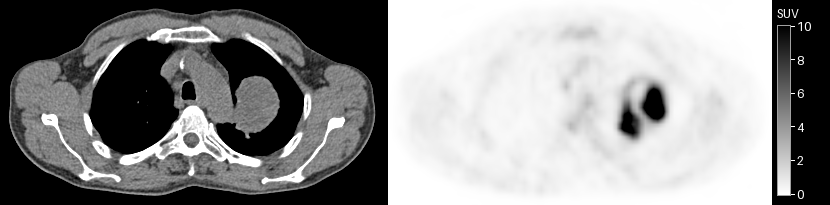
[18F]FDG PET/CT, axial view; CT on the left, PET in inverted gray scale on the right.
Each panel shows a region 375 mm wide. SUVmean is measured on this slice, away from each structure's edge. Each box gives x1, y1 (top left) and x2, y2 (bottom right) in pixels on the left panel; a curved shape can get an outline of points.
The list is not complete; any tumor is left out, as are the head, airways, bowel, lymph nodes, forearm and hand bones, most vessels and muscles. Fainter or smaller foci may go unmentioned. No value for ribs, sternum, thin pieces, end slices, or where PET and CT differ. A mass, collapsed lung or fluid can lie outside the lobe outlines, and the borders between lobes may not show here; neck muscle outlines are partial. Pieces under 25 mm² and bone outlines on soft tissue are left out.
Thoracic level.
On this slice:
Left upper lobe: x1=213 y1=40 x2=303 y2=155; SUVmean 0.5
Right upper lobe: x1=91 y1=40 x2=176 y2=153; SUVmean 0.4
Aorta: x1=191 y1=62 x2=232 y2=122; SUVmean 0.8
Left deep back muscles: x1=196 y1=156 x2=224 y2=175; SUVmean 0.6
Right deep back muscles: x1=154 y1=156 x2=186 y2=175; SUVmean 0.4
Left scapula: outline 335,117 343,118 342,125 327,134 323,145 303,168 302,179 263,182 264,178 273,179 288,175 303,165 321,144 330,119
Right scapula: outline 43,114 56,116 64,141 90,169 102,174 116,175 119,179 107,176 82,178 81,162 64,144 58,131 42,121
Sternum: x1=167 y1=26 x2=217 y2=42
Vertebrae (parts of two levels): outline 191,106 198,108 206,119 206,138 222,152 224,159 221,161 204,150 192,155 173,151 164,158 156,155 165,143 177,138 177,120 and x1=188 y1=163 x2=193 y2=175; SUVmean 1.4
Right ribs: x1=93 y1=46 x2=121 y2=82 and x1=85 y1=114 x2=92 y2=135 and outline 173,126 174,135 154,153 129,164 120,161 125,156 144,151 161,141 and x1=94 y1=142 x2=110 y2=156
Left ribs: x1=245 y1=34 x2=281 y2=64 and x1=304 y1=94 x2=310 y2=118 and outline 211,126 225,145 242,156 258,160 258,164 230,161 209,138 208,132 and x1=280 y1=134 x2=301 y2=156
Increased uptake in the left lung field, in or next to the left upper lobe covers x1=229 y1=79 x2=280 y2=141 (peak above SUV 10, the top of the scale).